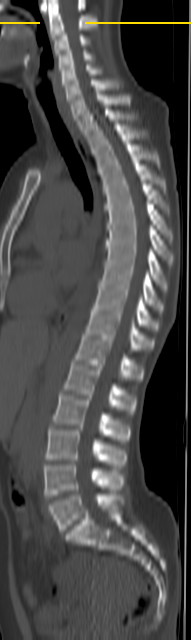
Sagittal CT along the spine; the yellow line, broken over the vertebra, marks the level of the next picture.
The line runs through the body of C2.
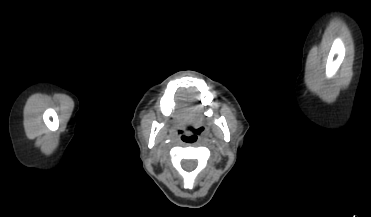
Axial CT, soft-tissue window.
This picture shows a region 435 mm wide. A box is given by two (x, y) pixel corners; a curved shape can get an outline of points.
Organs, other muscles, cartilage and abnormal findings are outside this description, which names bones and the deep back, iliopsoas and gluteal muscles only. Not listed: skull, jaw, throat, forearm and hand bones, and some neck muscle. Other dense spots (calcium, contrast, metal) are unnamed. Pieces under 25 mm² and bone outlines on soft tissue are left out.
C2 vertebra: (170, 147)-(209, 188). The left humerus is at (327, 39)-(344, 76). Right humerus at (44, 108)-(58, 129).